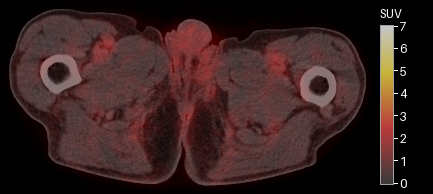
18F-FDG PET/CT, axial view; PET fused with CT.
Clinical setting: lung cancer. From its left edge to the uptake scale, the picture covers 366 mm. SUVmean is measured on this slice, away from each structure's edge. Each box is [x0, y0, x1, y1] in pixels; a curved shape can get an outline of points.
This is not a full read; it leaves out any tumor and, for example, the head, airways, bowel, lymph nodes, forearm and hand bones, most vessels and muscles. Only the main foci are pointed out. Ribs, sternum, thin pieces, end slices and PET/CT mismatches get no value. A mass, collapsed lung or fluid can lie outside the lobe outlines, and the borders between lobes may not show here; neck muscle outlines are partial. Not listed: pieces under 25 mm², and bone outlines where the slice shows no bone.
Upper thighs.
Left gluteus maximus [221, 113, 318, 172]: SUVmean 0.6. Right gluteus maximus, [60, 104, 144, 169], SUVmean 0.6. The left femur is at [300, 66, 335, 106], SUVmean 0.5. Right femur, [40, 54, 80, 93], SUVmean 0.4.